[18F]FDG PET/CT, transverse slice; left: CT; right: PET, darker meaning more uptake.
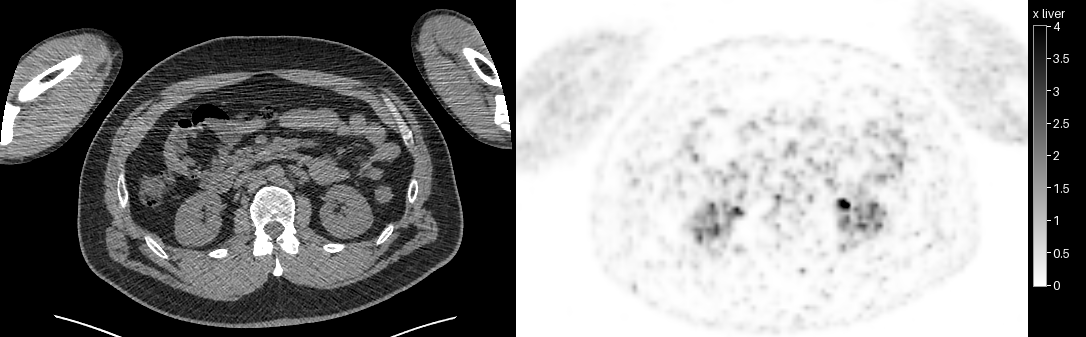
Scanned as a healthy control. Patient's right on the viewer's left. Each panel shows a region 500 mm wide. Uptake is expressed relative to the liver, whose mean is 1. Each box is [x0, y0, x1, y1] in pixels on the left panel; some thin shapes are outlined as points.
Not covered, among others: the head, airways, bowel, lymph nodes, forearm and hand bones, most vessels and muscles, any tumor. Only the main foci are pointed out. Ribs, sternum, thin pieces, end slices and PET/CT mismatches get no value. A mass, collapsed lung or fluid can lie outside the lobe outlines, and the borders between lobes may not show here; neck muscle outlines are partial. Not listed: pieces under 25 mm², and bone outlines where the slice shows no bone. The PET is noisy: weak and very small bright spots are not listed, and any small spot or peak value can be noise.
Abdomen.
[{"structure": "left kidney", "location": "[319, 187, 374, 238]", "uptake": "about 1.4 x liver"}, {"structure": "right kidney", "location": "[173, 193, 220, 247]", "uptake": "about 1.4 x liver"}, {"structure": "pancreas", "location": "[226, 147, 257, 172]", "uptake": "about 0.5 x liver"}, {"structure": "aorta", "location": "[265, 165, 284, 183]", "uptake": "about 0.8 x liver"}, {"structure": "IVC", "location": "[235, 172, 251, 184]"}, {"structure": "left paraspinal muscles", "location": "[286, 245, 364, 286]", "uptake": "about 0.1 x liver"}, {"structure": "right paraspinal muscles", "location": "[188, 248, 270, 296]", "uptake": "about 0.1 x liver"}, {"structure": "left psoas muscle", "location": "[298, 197, 308, 225]"}, {"structure": "right psoas muscle", "location": "[235, 205, 248, 232]"}, {"structure": "vertebrae (parts of two levels)", "location": "[251, 186, 299, 255] and [263, 242, 271, 253] and [281, 242, 288, 252] and [274, 260, 282, 275]", "uptake": "about 0.6 x liver"}, {"structure": "right ribs", "location": "[118, 174, 126, 205] and [144, 236, 166, 258] and [209, 250, 225, 256]"}, {"structure": "left ribs", "location": "[405, 133, 411, 139] and [409, 180, 417, 201] and [377, 225, 393, 244] and [324, 245, 342, 252]"}]
On PET there is increased uptake at [321, 198, 334, 210], [341, 223, 350, 228] and [352, 204, 361, 217], in or next to the left kidney (brightest of these: peak above the display maximum of 4 x liver). On PET there is increased uptake at [191, 224, 203, 235], [194, 203, 197, 213] and [213, 207, 226, 214], in or next to the right kidney (highest among them: up to 3.6 x liver).